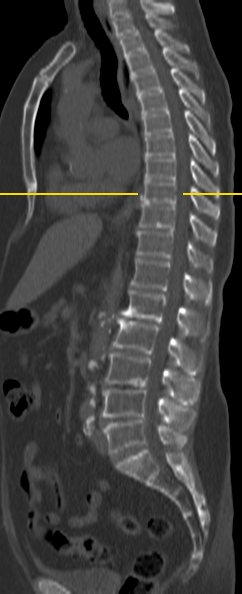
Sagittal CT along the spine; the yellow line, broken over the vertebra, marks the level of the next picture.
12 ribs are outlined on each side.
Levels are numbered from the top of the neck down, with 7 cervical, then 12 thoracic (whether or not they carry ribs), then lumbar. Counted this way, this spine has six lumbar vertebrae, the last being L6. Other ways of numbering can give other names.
The line crosses the T10 vertebral body.
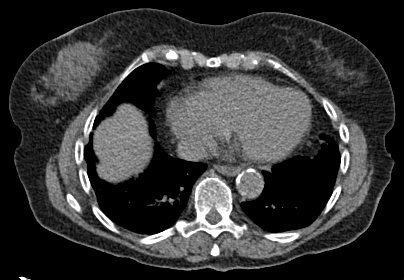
Transverse CT slice, soft-tissue window.
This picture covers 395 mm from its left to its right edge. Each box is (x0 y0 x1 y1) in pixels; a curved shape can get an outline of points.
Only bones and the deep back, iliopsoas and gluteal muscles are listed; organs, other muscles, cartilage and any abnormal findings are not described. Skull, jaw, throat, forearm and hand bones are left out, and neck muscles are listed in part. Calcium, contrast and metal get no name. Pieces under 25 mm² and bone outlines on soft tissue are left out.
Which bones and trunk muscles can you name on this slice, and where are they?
[{"structure": "part of T9", "location": "(211 244 218 255)"}, {"structure": "T10 vertebra", "location": "(182 178 242 237)"}, {"structure": "left 5th rib", "location": "(276 64 295 78)"}, {"structure": "left 6th rib", "location": "(323 101 336 118)"}, {"structure": "left 7th rib", "location": "(340 125 347 141)"}, {"structure": "left 8th rib", "location": "(340 152 349 172)"}, {"structure": "left 9th rib", "location": "(325 187 339 212)"}, {"structure": "left 10th rib", "location": "(265 233 298 241)"}, {"structure": "right 5th rib", "location": "(120 56 145 80)"}, {"structure": "right 6th rib", "location": "(85 110 95 134)"}, {"structure": "right 7th rib", "location": "(76 142 82 164)"}, {"structure": "right 8th rib", "location": "(80 172 88 192)"}, {"structure": "right 9th rib", "location": "(93 207 118 232)"}, {"structure": "right 10th rib", "location": "(141 221 185 243)"}, {"structure": "sternum", "location": "(205 58 219 66)"}, {"structure": "right scapula", "location": "(68 195 79 210)"}, {"structure": "left deep back muscles", "location": "(220 235 269 255)"}, {"structure": "right deep back muscles", "location": "(160 233 210 255)"}]